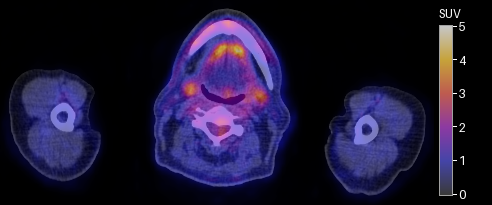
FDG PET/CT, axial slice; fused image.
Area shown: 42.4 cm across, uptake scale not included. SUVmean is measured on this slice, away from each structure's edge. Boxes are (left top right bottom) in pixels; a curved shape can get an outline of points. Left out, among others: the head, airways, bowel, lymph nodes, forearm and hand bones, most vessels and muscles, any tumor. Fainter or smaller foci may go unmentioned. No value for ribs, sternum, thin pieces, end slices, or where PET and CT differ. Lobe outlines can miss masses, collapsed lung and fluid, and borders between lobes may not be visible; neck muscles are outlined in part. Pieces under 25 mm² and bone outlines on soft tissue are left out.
Level of the upper cervical spine.
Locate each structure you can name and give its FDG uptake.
Structures:
Left humerus: (354 115 377 144); mean SUV 0.8
Right humerus: (51 103 74 131); mean SUV 0.9
Cervical vertebra: (193 106 242 145); mean SUV 1.9
There is a focus of increased uptake at the level of the upper neck, over 4 cm in front of the spine (SUV up to 4.6 here), at (215 45 243 55).